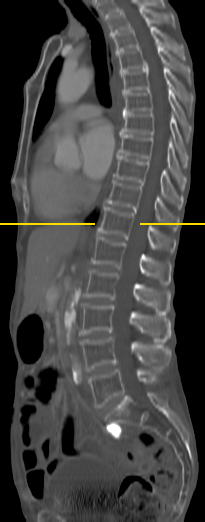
The yellow line on this side view shows where the following axial slice lies.
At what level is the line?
The line runs through the body of T12.
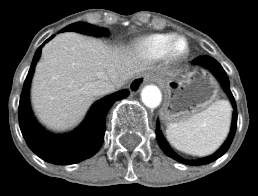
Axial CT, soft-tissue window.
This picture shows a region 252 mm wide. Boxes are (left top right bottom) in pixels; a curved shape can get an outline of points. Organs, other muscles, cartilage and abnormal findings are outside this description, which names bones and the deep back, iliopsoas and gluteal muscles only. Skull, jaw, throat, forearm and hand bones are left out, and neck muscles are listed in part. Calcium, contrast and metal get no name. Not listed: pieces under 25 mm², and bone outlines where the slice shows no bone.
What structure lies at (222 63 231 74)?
Left rib 7.
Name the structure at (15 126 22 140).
Right rib 9.
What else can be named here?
Right rib 12: (105 134 109 142)
Left rib 6: (202 41 215 53)
Part of T11: (126 160 136 180)
Left paraspinal muscles: (137 160 179 180)
Left rib 11: (174 164 185 169)
Left rib 8: (231 87 238 99)
Left rib 10: (212 155 225 166)
Right rib 7: (20 67 28 82)
T12: (108 101 150 160)
Right rib 8: (12 95 19 109)
Right rib 11: (66 164 78 169)
Right rib 6: (35 32 50 45)
Left rib 9: (237 117 241 131)
Right paraspinal muscles: (80 158 124 177)
Right rib 10: (34 157 45 166)